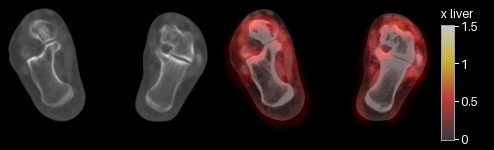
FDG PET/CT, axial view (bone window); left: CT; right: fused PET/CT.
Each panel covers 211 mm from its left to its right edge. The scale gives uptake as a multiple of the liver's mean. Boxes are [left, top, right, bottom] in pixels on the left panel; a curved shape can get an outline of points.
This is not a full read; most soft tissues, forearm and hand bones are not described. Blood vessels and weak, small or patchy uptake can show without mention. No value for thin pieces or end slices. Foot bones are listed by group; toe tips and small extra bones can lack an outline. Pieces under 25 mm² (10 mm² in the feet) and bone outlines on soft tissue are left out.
The slice passes through the ankles or feet.
| Structure | Location | Uptake |
|---|---|---|
| left fibula | [194, 52, 201, 63] | - |
| left tarsal bones | [146, 24, 195, 111] | mean uptake 0.1 times the liver's |
| right tarsal bones | [22, 19, 72, 105] | mean uptake 0.2 times the liver's |